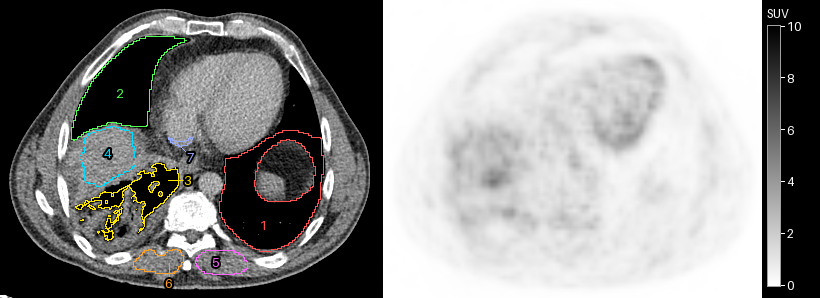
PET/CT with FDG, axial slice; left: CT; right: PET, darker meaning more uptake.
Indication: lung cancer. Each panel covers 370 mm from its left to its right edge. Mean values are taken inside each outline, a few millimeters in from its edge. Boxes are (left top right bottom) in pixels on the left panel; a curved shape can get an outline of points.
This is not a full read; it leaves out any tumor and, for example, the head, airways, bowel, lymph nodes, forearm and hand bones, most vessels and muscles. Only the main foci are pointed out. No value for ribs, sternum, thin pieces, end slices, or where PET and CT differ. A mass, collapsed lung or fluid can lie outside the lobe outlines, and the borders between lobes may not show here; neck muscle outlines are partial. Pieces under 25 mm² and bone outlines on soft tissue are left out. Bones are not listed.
Level of the lung bases and upper abdomen.
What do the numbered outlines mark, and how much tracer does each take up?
1: left lower lobe, SUVmean 0.7
2: right middle lobe, SUVmean 0.7
3: right lower lobe, SUVmean 1.2
4: liver, SUVmean 2.6 outside the focus
5: left deep back muscles, SUVmean 0.7
6: right deep back muscles, SUVmean 0.8
7: inferior vena cava
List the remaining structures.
Left upper lobe: (278 67 320 136); SUVmean 0.6
Spleen: (261 173 283 192)
Myocardium: outline 250,53 264,53 277,61 283,72 283,97 263,137 246,148 225,149 213,142 205,131 204,112 228,72; SUVmean 2.2
Right atrium: (159 95 197 140); SUVmean 1.6
Left ventricle: (215 61 275 137); SUVmean 2.2
Right ventricle: (173 50 249 112); SUVmean 1.3
Aorta: (198 172 223 194); SUVmean 1.5
Focal uptake at the edge of the liver, at (103 171 120 186): peak SUV 5.3 in this picture.